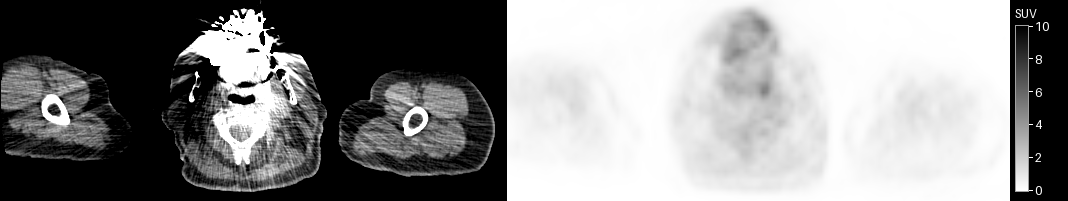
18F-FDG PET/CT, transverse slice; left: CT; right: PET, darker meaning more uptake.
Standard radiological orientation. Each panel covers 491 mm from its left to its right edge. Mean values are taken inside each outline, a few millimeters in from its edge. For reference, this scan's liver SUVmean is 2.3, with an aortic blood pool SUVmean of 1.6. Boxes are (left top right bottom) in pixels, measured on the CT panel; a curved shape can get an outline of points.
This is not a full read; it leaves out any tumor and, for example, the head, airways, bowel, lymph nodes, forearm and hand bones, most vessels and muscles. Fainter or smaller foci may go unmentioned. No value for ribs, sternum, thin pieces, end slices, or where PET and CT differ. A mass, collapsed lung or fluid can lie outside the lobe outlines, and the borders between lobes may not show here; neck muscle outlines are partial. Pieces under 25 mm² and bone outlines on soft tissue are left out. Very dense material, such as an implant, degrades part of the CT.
Level of the upper cervical spine.
Left humerus, (403 107 427 136), SUVmean 1.0. The right humerus is at (42 94 69 126), SUVmean 0.8. Cervical vertebra, (214 107 270 163), SUVmean 1.9.
A focus of increased uptake lies at the level of the upper neck, over 4 cm in front of the spine, near the midline, at (217 13 263 64); peak SUV 5.0 in this picture. Focal uptake at the level of the upper neck, left of the midline, in front of the spine, at (247 73 264 98): peak SUV 5.0 in this picture. Focal uptake at the level of the upper neck, near the midline, in front of the spine, at (224 82 236 93): peak SUV 3.3 in this picture.